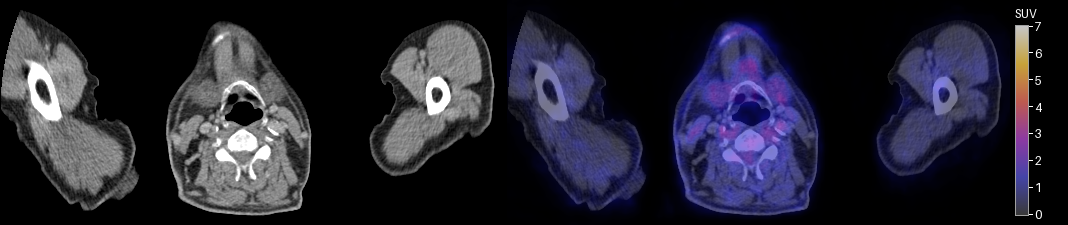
18F-FDG PET/CT, axial view; CT on the left, PET fused with CT on the right.
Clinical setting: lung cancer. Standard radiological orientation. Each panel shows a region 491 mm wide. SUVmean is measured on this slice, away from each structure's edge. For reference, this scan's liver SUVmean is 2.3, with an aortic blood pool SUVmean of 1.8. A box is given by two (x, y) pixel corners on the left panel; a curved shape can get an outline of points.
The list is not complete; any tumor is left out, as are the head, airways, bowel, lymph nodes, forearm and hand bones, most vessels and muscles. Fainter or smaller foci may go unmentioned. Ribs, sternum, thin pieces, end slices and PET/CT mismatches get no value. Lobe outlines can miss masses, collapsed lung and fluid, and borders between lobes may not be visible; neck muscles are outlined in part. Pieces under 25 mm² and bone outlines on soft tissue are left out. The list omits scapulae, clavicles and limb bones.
Level of the middle cervical spine.
Anatomy and uptake:
Cervical vertebrae (parts of two levels): (229, 130)-(256, 149) and (214, 139)-(220, 146) and (255, 145)-(270, 158) and (215, 151)-(233, 161) and (249, 170)-(254, 178); SUVmean about 1.8